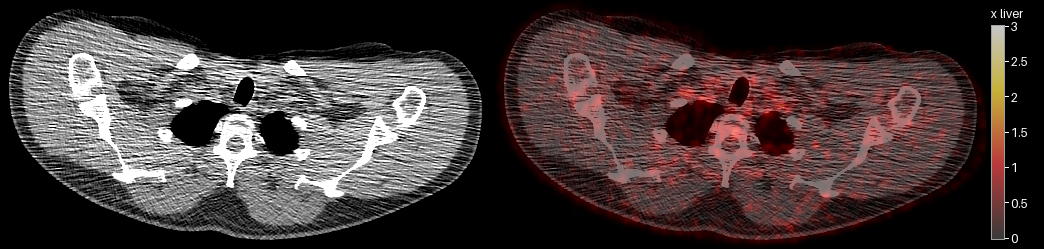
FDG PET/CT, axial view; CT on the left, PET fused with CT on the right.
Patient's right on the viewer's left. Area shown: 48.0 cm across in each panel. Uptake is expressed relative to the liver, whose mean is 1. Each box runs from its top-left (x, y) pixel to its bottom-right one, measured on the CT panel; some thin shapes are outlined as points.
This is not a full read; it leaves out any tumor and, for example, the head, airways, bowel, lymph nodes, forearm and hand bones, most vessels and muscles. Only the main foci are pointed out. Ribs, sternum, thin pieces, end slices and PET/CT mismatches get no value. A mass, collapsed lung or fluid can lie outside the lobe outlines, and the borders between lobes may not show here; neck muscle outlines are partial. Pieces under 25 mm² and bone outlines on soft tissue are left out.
The slice passes through the thoracic inlet.
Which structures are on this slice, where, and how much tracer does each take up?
| Structure | Location | Uptake |
|---|---|---|
| upper lobe of the left lung | (262, 113) to (294, 151) | - |
| upper lobe of the right lung | (175, 103) to (225, 143) | about 0.2 x liver |
| left lobe of the thyroid | (245, 70) to (266, 85) | - |
| right lobe of the thyroid | (227, 70) to (244, 84) | - |
| left paraspinal muscles | (237, 161) to (267, 191) | about 0.3 x liver |
| right paraspinal muscles | (197, 155) to (225, 186) | about 0.4 x liver |
| left clavicle | (284, 61) to (304, 75) | - |
| right clavicle | (176, 54) to (199, 69) | about 0.2 x liver |
| left humerus | (391, 86) to (425, 133) | about 0.3 x liver |
| right humerus | (68, 53) to (103, 102) | about 0.3 x liver |
| left scapula | outline (378, 116) (390, 123) (397, 137) (392, 142) (377, 145) (366, 163) (346, 175) (339, 185) (342, 194) (327, 196) (315, 184) (297, 183) (301, 175) (318, 182) (347, 170) (359, 156) | about 0.5 x liver |
| right scapula | outline (96, 93) (106, 97) (114, 118) (112, 135) (122, 157) (134, 169) (151, 173) (163, 170) (164, 179) (141, 175) (126, 182) (113, 175) (120, 169) (116, 152) (100, 137) (96, 121) (79, 108) (82, 101) | about 0.4 x liver |
| vertebrae (parts of two levels) | (226, 115) to (253, 127) and outline (225, 124) (248, 128) (251, 149) (259, 151) (253, 157) (241, 160) (234, 168) (233, 186) (226, 184) (228, 165) (225, 159) (214, 150) (215, 145) (221, 143) (221, 130) | about 0.6 x liver |
| right ribs | (175, 99) to (191, 106) and (158, 128) to (171, 141) | - |
| left ribs | (292, 118) to (307, 129) and (255, 134) to (263, 142) and (292, 148) to (308, 160) | - |